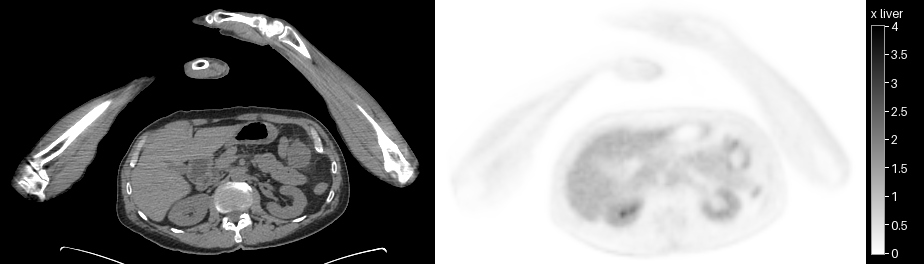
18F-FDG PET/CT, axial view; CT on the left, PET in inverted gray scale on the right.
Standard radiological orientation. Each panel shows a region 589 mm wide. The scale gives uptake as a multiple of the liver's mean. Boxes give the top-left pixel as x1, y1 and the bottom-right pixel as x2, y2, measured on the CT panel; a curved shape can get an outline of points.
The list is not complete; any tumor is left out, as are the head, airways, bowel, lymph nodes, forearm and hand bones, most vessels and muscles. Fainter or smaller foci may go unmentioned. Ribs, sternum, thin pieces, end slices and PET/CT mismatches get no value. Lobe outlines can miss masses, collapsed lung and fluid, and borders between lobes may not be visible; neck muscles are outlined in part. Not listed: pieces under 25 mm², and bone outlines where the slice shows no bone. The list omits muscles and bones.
The slice passes through the abdomen.
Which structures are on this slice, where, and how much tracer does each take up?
[{"structure": "gallbladder", "location": "x1=171 y1=165 x2=183 y2=171"}, {"structure": "left kidney", "location": "x1=265 y1=186 x2=306 y2=218", "uptake": "mean uptake 1.1 times the liver's"}, {"structure": "right kidney", "location": "x1=169 y1=195 x2=208 y2=226", "uptake": "mean uptake 1.3 times the liver's"}, {"structure": "liver", "location": "x1=131 y1=122 x2=241 y2=221", "uptake": "here 1.0 times the whole liver's mean"}, {"structure": "pancreas", "location": "x1=214 y1=147 x2=236 y2=171", "uptake": "mean uptake 0.7 times the liver's"}, {"structure": "stomach", "location": "x1=227 y1=121 x2=277 y2=144", "uptake": "mean uptake 0.3 times the liver's"}, {"structure": "aorta", "location": "x1=230 y1=167 x2=245 y2=182", "uptake": "mean uptake 0.8 times the liver's"}, {"structure": "inferior vena cava", "location": "x1=213 y1=174 x2=219 y2=181"}]
On PET there is increased uptake at x1=186 y1=212 x2=190 y2=216, in or next to the right kidney (peak uptake 2.4 times the liver's mean).